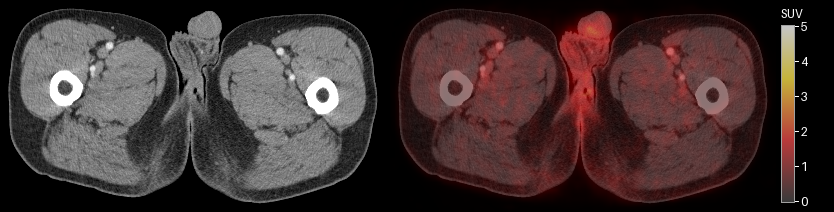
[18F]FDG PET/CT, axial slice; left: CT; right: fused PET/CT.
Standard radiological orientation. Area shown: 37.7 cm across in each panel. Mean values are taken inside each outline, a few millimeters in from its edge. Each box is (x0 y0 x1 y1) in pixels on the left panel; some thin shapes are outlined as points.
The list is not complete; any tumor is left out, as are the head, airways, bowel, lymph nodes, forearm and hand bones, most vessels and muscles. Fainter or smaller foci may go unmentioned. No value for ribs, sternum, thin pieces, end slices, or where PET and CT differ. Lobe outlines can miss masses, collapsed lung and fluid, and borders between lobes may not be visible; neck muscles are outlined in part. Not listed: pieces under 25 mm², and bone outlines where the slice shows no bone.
Upper thighs.
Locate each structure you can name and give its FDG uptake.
[{"structure": "left gluteus maximus", "location": "(263 126 334 178)", "uptake": "SUVmean about 0.4"}, {"structure": "right gluteus maximus", "location": "(50 124 128 177)", "uptake": "SUVmean about 0.5"}, {"structure": "left femur", "location": "(305 77 338 113)", "uptake": "SUVmean about 0.4"}, {"structure": "right femur", "location": "(49 70 82 105)", "uptake": "SUVmean about 0.5"}]